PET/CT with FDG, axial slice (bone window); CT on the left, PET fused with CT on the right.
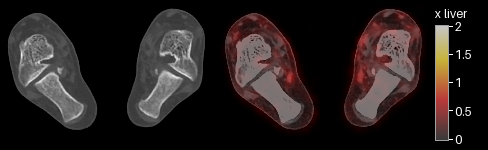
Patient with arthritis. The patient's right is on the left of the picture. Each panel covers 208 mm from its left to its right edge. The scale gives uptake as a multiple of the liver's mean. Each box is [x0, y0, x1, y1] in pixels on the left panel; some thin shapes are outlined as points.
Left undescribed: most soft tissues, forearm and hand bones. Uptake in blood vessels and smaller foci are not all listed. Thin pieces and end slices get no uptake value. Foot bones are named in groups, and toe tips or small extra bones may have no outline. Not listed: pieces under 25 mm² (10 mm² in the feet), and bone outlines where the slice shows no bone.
Ankle or foot level.
[{"structure": "left tarsal bones", "location": "[138, 30, 195, 118]", "uptake": "mean uptake 0.1 times the liver's"}, {"structure": "right tarsal bones", "location": "[20, 34, 83, 121]", "uptake": "mean uptake 0.1 times the liver's"}]